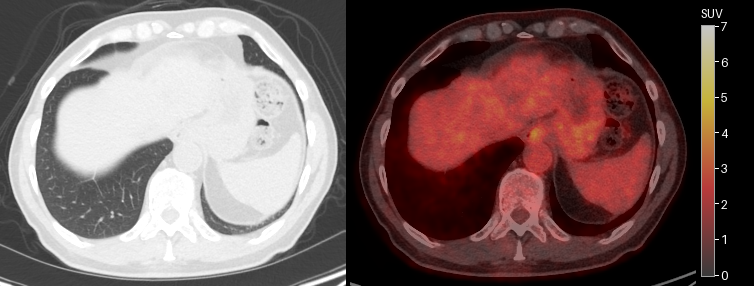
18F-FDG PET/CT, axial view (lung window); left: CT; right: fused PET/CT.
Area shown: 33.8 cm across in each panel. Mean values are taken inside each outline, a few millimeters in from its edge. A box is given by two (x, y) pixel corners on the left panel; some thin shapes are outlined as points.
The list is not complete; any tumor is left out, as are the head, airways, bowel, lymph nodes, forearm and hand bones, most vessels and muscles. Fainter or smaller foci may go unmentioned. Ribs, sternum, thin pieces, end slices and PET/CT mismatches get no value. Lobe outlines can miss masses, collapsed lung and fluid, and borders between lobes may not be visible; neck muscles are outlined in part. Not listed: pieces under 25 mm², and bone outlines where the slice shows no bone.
Level of the lung bases and upper abdomen.
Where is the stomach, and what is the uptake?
At (196, 68)-(255, 159); SUVmean about 2.3.
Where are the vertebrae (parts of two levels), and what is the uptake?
At (141, 170)-(195, 241) and (165, 243)-(172, 259); SUVmean about 1.6.
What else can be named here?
Aorta: (173, 142)-(202, 172); SUVmean about 2.3
Right middle lobe: (82, 42)-(136, 67)
Left upper lobe: (239, 34)-(270, 65)
Left lower lobe: outline (202, 185) (204, 198) (212, 212) (225, 222) (237, 225) (255, 225) (267, 219) (287, 204) (294, 191) (295, 195) (286, 212) (275, 221) (246, 235) (227, 235) (211, 229) (203, 218) and outline (267, 60) (276, 63) (292, 82) (303, 105) (304, 122) (293, 88) (281, 76) (259, 65)
Liver: (60, 59)-(213, 167); SUVmean about 2.4
Left ribs: (261, 42)-(281, 64) and (296, 82)-(307, 100) and (307, 122)-(314, 145) and (299, 167)-(309, 192) and (191, 213)-(218, 240) and (248, 222)-(282, 244)
Left deep back muscles: (174, 237)-(235, 260); SUVmean about 0.6
Right lower lobe: (36, 66)-(172, 238); SUVmean about 0.8
Right deep back muscles: (105, 236)-(164, 261); SUVmean about 0.7
Inferior vena cava: (143, 126)-(162, 138)
Right ribs: (70, 45)-(92, 66) and (41, 79)-(53, 98) and (31, 121)-(39, 145) and (30, 166)-(37, 193) and (121, 216)-(147, 240) and (54, 224)-(90, 247)
Spleen: (219, 134)-(299, 212); SUVmean about 2.2